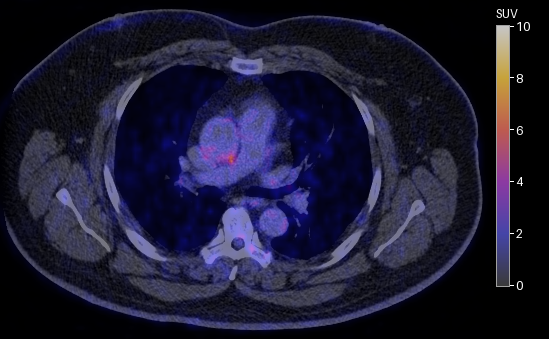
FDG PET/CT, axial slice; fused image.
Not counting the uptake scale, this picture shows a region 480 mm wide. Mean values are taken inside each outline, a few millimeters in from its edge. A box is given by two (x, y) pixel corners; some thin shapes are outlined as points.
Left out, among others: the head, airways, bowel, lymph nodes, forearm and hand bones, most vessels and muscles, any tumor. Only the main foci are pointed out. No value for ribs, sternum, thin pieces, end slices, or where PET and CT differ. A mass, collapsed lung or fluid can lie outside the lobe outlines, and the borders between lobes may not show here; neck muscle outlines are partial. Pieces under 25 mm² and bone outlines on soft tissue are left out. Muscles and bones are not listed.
Chest.
Left lower lobe, (271, 203)-(348, 259), SUVmean about 0.9. Right lower lobe, (143, 201)-(223, 249), SUVmean about 0.9. Left upper lobe (264, 72)-(371, 222): SUVmean about 0.8. Right upper lobe (115, 67)-(225, 228): SUVmean about 0.7. The aorta is at (200, 116)-(237, 158) and (258, 207)-(288, 235), SUVmean about 1.9. Pulmonary artery, (200, 104)-(271, 183) and (264, 175)-(276, 185) and (298, 199)-(305, 208), SUVmean about 1.9.